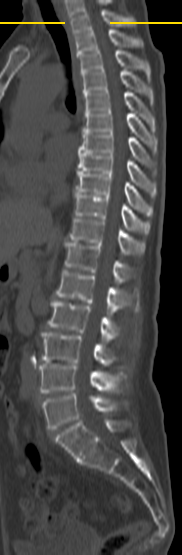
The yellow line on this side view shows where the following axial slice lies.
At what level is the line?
Level: T1.
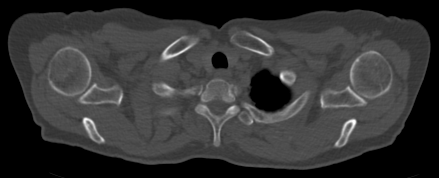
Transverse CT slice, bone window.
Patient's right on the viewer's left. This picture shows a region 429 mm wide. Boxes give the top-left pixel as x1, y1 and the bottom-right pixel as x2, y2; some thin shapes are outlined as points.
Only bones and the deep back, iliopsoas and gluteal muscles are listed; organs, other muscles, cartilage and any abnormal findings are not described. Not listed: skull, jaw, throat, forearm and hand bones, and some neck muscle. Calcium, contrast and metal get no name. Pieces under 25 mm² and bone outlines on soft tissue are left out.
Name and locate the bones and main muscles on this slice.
Labeled structures:
- T1 vertebra: x1=201 y1=79 x2=234 y2=102 and outline 198,104 208,107 215,115 223,115 227,109 237,110 221,124 218,133 220,143 217,146 213,145 215,133 212,124 204,115 195,111
- Part of T2: x1=238 y1=112 x2=252 y2=125 and x1=229 y1=106 x2=238 y2=111
- Left 1st rib: x1=279 y1=70 x2=295 y2=85
- Left 2nd rib: outline 305,92 308,92 308,97 301,108 288,119 277,122 258,122 241,105 243,102 265,113 281,112
- Right 1st rib: x1=153 y1=84 x2=181 y2=97 and x1=185 y1=88 x2=199 y2=92
- Left clavicle: x1=232 y1=31 x2=273 y2=56
- Right clavicle: x1=161 y1=35 x2=199 y2=61
- Left humerus: x1=349 y1=50 x2=392 y2=100
- Right humerus: x1=47 y1=46 x2=91 y2=97
- Left scapula: x1=320 y1=84 x2=368 y2=109 and x1=334 y1=117 x2=356 y2=147
- Right scapula: x1=75 y1=82 x2=122 y2=105 and x1=82 y1=116 x2=104 y2=143
- Left deep back muscles: x1=222 y1=121 x2=251 y2=143
- Right deep back muscles: x1=181 y1=116 x2=209 y2=140